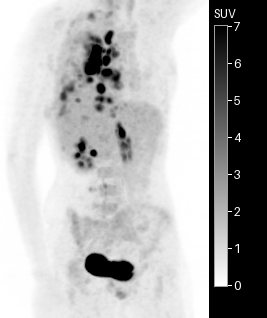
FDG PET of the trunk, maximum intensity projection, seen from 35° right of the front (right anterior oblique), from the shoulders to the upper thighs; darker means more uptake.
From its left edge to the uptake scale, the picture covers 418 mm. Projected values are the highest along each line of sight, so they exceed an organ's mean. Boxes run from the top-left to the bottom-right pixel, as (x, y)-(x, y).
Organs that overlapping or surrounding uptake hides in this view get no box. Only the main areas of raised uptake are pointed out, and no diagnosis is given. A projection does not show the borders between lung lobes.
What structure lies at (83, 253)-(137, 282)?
Bladder, peak above the display maximum of SUV 7.
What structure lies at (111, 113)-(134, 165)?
Left kidney, peak above the display maximum of SUV 7.
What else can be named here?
Right kidney: (67, 132)-(96, 174); peak above the display maximum of SUV 7
Increased uptake in the chest, right of the midline covers (73, 31)-(113, 111) (peak above the display maximum of SUV 7). A focus of increased uptake lies in the chest, right of the midline, at (108, 43)-(121, 62); SUV up to 5.9 here. There is a focus of increased uptake in the lower chest or upper abdomen, right of the midline (SUV up to 5.8 here), at (59, 79)-(77, 101). Focal uptake in the chest, right of the midline, at (86, 12)-(96, 20): SUV up to 4.3 here. A focus of increased uptake lies in the lower neck or upper chest, near the midline, at (104, 10)-(113, 18); SUV up to 3.2 here.
There is also increased uptake at (118, 260)-(134, 269) on this projection (peak above the display maximum of SUV 7).